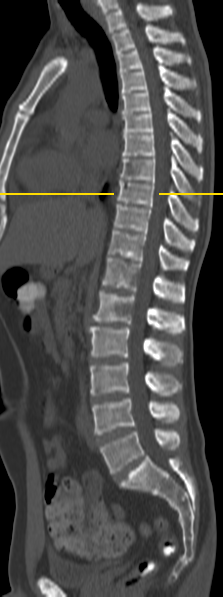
The yellow line on this side view shows where the following axial slice lies.
The slice is at T9.
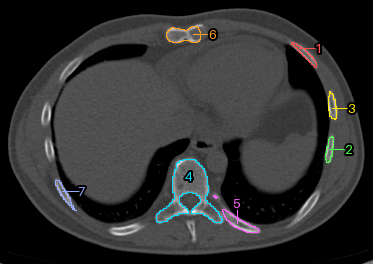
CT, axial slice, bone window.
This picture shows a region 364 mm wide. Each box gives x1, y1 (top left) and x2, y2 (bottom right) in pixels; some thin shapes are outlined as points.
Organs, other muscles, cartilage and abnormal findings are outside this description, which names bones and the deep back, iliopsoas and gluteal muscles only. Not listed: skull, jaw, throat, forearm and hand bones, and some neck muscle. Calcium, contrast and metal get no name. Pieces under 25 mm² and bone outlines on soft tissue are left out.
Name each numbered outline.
1: left 5th rib
2: left 7th rib
3: left 6th rib
4: T9 vertebra
5: left 9th rib
6: sternum
7: right 8th rib
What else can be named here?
Part of T8: x1=186 y1=220 x2=195 y2=238
Left 8th rib: x1=286 y1=191 x2=318 y2=227
Right 5th rib: x1=59 y1=57 x2=81 y2=82
Right 6th rib: x1=42 y1=103 x2=50 y2=125
Right 7th rib: x1=45 y1=139 x2=53 y2=161
Right 9th rib: x1=109 y1=222 x2=144 y2=235
Left deep back muscles: x1=197 y1=219 x2=239 y2=242
Right deep back muscles: x1=143 y1=219 x2=187 y2=241